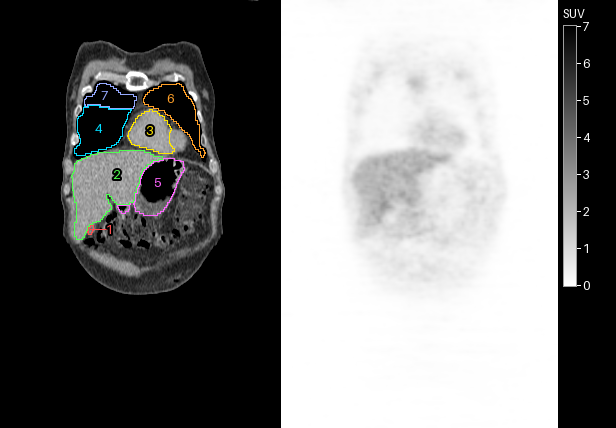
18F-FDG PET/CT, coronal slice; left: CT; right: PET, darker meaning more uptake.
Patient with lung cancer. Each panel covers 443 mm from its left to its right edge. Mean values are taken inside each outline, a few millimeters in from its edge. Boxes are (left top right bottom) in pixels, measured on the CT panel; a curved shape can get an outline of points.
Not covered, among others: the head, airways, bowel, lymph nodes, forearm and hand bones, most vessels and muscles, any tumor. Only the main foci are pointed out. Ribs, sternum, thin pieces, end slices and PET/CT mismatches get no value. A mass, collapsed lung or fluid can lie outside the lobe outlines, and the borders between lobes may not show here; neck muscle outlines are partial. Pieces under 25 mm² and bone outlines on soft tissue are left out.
The plane lies in the front part of the trunk.
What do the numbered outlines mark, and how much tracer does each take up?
1: gallbladder
2: liver, SUVmean about 1.9
3: right ventricle, SUVmean about 1.0
4: right middle lobe, SUVmean about 0.2
5: stomach, SUVmean about 0.8
6: left upper lobe, SUVmean about 0.2
7: right upper lobe, SUVmean about 0.2
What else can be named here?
Myocardium: (170 130 186 149)
Sternum: (126 71 147 89)
Right ribs: (82 86 91 93) and (74 107 81 115) and (72 135 76 138)
Left ribs: (179 75 181 80) and (189 92 195 100) and (196 113 200 121)